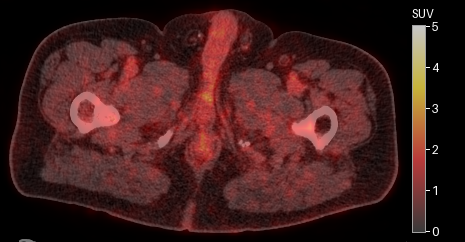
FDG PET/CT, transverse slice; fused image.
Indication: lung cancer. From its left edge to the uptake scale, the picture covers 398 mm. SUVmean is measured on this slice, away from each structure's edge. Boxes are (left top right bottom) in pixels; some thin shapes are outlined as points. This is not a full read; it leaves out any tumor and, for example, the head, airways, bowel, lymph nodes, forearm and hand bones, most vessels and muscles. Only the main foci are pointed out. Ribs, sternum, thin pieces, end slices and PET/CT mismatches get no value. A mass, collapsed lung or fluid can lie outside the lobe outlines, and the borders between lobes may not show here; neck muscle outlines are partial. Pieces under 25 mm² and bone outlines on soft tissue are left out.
Pelvis.
Outlined structures:
- Left gluteus maximus: (227 160 347 209); SUVmean 0.7
- Right gluteus maximus: (51 146 166 200); SUVmean 0.6
- Left ischium: (239 140 246 146)
- Right inferior pubic (ischiopubic) ramus and ischium: (158 130 172 146)
- Left femur: (291 106 337 149); SUVmean 1.1
- Right femur: (70 91 119 132); SUVmean 1.3